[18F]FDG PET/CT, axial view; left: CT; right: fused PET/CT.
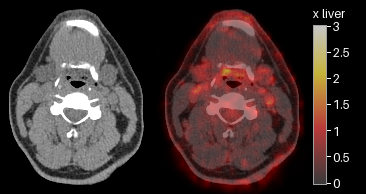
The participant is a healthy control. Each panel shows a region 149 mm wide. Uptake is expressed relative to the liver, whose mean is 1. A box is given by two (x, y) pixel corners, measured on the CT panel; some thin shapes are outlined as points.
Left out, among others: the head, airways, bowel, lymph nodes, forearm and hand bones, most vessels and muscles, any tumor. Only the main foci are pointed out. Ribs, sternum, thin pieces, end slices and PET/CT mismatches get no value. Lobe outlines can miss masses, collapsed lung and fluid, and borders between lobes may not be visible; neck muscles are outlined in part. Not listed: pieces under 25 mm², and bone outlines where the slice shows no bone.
Level of the middle cervical spine.
Anatomy and uptake:
- Cervical vertebrae (parts of two levels): (50, 93)-(100, 122) and (67, 129)-(77, 136)
There is a focus of increased uptake at the level of the middle of the neck, near the midline, in front of the spine (peak uptake 2.0 times the liver's mean), at (66, 69)-(75, 75).